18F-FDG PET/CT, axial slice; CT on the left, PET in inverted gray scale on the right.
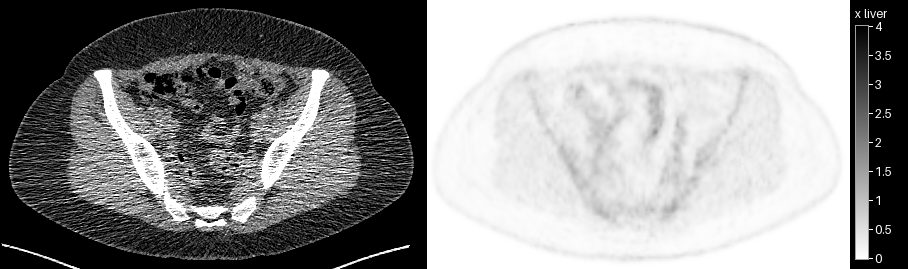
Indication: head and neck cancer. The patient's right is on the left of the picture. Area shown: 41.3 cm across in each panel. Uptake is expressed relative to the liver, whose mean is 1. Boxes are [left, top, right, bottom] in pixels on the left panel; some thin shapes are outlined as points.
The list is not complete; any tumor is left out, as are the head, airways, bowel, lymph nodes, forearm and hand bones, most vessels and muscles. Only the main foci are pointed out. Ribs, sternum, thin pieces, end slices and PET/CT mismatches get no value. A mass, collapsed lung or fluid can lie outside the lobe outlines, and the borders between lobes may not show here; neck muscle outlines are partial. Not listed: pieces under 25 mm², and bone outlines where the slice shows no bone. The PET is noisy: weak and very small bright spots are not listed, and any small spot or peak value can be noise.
The slice passes through the pelvis.
The right external iliac artery is at [164, 110, 171, 121]. Left external iliac vein: [250, 124, 261, 141]. The right external iliac vein is at [165, 121, 174, 131]. The left gluteus maximus is at outline 347,155 354,156 357,161 357,174 345,189 263,228 253,228 250,223 252,216 276,196 296,184 323,175, mean uptake 0.3 times the liver's. Right gluteus maximus outline 71,152 84,156 116,186 157,204 168,213 171,225 164,228 153,225 85,194 71,175 68,164: mean uptake 0.3 times the liver's. Left gluteus medius [295, 88, 352, 175]: mean uptake 0.3 times the liver's. The right gluteus medius is at outline 76,95 86,99 90,115 107,140 137,173 134,185 122,183 108,174 75,143 70,129 70,105, mean uptake 0.3 times the liver's. Left gluteus minimus, [309, 81, 335, 137], mean uptake 0.3 times the liver's. Right gluteus minimus, outline 91,84 97,85 104,114 123,144 123,149 111,140 91,109, mean uptake 0.3 times the liver's. Left iliopsoas [255, 78, 312, 137]: mean uptake 0.3 times the liver's. The right iliopsoas is at [115, 88, 164, 138], mean uptake 0.3 times the liver's. Left ilium outline 313,70 325,70 328,74 320,89 315,117 278,178 270,187 264,188 260,182 264,156 272,142 289,129 311,99: mean uptake 0.7 times the liver's. Right ilium, outline 98,70 110,71 110,86 119,113 152,145 161,162 163,192 159,196 143,182 122,138 105,113 101,86 95,77, mean uptake 0.7 times the liver's. Sacrum [190, 206, 226, 226] and [232, 196, 255, 221] and [164, 189, 188, 220]: mean uptake 0.8 times the liver's.